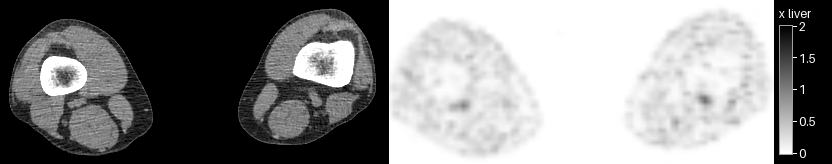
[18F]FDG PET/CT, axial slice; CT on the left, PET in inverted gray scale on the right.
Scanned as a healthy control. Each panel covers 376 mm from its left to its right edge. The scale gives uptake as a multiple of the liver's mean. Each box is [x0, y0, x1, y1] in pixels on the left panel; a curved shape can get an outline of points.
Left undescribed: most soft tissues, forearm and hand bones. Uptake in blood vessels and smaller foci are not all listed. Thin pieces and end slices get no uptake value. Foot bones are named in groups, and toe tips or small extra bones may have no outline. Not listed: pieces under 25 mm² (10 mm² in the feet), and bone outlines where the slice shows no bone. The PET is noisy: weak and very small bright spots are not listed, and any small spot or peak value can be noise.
Thighs.
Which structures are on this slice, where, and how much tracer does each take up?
[{"structure": "left femur", "location": "[293, 41, 354, 86]", "uptake": "mean uptake 0.1 times the liver's"}, {"structure": "right femur", "location": "[40, 56, 86, 95]", "uptake": "mean uptake 0.1 times the liver's"}]